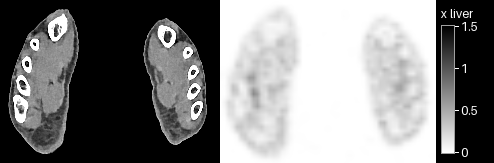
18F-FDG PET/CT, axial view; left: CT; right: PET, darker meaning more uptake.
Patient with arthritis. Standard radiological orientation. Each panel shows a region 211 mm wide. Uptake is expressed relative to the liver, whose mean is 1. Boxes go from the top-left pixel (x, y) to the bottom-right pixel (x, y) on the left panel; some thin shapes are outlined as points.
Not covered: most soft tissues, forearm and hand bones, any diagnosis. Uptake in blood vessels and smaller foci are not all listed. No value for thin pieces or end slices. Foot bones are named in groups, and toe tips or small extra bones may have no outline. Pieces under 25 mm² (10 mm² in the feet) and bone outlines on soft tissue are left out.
Ankle or foot level.
Left metatarsal bones, (188, 63) to (202, 119) and (157, 23) to (176, 47) and (183, 46) to (193, 58), mean uptake 0.1 times the liver's. Right metatarsal bones (13, 54) to (32, 121) and (48, 12) to (67, 41) and (30, 37) to (38, 50): mean uptake 0.1 times the liver's.